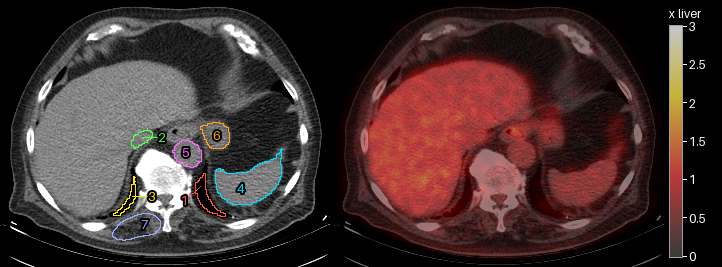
PET/CT with FDG, transverse slice; left: CT; right: fused PET/CT.
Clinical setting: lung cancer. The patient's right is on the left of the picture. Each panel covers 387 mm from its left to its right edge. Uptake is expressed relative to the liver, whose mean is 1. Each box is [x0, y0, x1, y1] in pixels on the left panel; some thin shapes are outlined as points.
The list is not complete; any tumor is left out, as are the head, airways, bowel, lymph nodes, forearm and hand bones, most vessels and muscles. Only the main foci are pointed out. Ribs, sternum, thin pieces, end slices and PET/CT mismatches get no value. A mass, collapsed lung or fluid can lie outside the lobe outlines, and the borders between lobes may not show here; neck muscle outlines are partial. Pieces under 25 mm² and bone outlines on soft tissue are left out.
Lower chest and upper abdomen.
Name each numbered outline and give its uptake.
1: left lower lobe
2: inferior vena cava
3: right lower lobe
4: spleen, mean uptake 0.7 times the liver's
5: aorta, mean uptake 0.7 times the liver's
6: stomach
7: right deep back muscles, mean uptake 0.3 times the liver's
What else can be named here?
Liver: [35, 61, 196, 213]; mean uptake on this slice 1.0 times the whole liver's mean
Right middle lobe: [56, 72, 61, 80]
Left upper lobe: [273, 82, 288, 94]
Left deep back muscles: [171, 212, 213, 235]; mean uptake 0.2 times the liver's
Vertebrae (parts of two levels): [138, 152, 184, 206] and [163, 159, 184, 178] and [171, 162, 180, 170] and outline 181,204 179,208 174,209 168,216 169,231 163,229 164,218 162,215 148,208 153,207 168,210
Right ribs: [38, 80, 51, 101] and [27, 129, 33, 152] and [37, 183, 58, 210] and [141, 192, 144, 199] and [83, 223, 106, 230]
Left ribs: [283, 80, 297, 99] and [300, 125, 307, 143] and [284, 172, 299, 194] and [227, 219, 255, 228]